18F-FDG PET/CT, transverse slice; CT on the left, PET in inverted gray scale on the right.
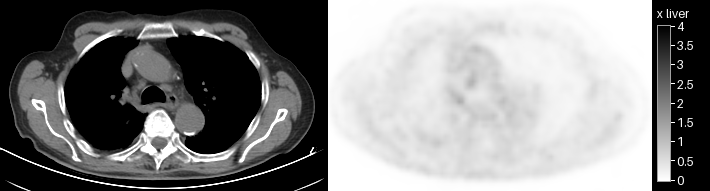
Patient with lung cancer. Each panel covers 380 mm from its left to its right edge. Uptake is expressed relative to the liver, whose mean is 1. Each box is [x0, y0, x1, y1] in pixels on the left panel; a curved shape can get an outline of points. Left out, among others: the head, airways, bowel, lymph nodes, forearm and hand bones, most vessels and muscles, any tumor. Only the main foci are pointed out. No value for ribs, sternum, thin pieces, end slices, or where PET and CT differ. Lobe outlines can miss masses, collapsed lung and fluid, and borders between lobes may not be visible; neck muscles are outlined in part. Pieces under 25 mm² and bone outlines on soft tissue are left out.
Chest.
On this slice:
Left lower lobe: [185, 134, 230, 153]
Left upper lobe: [168, 36, 261, 144]; mean uptake 0.2 times the liver's
Right upper lobe: [65, 37, 143, 149]; mean uptake 0.4 times the liver's
Aorta: [135, 50, 170, 81] and [175, 104, 203, 133]; mean uptake 0.7 times the liver's
Left deep back muscles: [163, 156, 188, 170]; mean uptake 0.5 times the liver's
Right deep back muscles: [128, 156, 153, 169]; mean uptake 0.5 times the liver's
Left scapula: outline 279,109 286,110 284,118 272,126 265,138 251,146 240,161 245,149 268,131
Right scapula: outline 34,99 41,100 44,103 49,125 72,145 79,160 73,158 73,151 70,145 62,137 51,131 44,113 32,103
Sternum: [139, 23, 175, 37]
Vertebrae (parts of two levels): [145, 110, 174, 136] and [142, 139, 155, 151] and [162, 141, 175, 152] and [144, 150, 171, 167] and [177, 153, 189, 162] and [128, 154, 139, 160]
Right ribs: [80, 33, 112, 56] and [59, 88, 64, 112] and [65, 121, 73, 136] and outline 142,134 144,136 143,142 137,149 121,160 112,157 135,145 and [78, 141, 96, 155]
Left ribs: [202, 32, 221, 40] and [247, 52, 259, 67] and [262, 83, 267, 104] and [247, 117, 258, 137] and outline 175,135 186,148 198,154 214,155 232,151 223,159 193,160 175,144